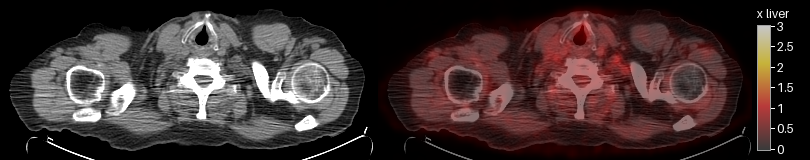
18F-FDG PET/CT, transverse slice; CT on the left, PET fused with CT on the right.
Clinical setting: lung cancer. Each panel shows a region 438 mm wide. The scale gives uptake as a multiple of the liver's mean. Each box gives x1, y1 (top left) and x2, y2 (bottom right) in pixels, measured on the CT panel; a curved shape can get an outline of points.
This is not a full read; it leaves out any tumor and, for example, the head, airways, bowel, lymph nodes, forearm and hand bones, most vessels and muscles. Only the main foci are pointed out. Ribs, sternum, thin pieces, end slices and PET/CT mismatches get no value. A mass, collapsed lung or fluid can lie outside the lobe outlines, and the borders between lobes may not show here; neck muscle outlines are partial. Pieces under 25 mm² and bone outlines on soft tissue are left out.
Lower neck.
The left deep back muscles (part) are at x1=208 y1=92 x2=230 y2=119, mean uptake 0.5 times the liver's. Right deep back muscles (part), x1=170 y1=91 x2=195 y2=115, mean uptake 0.5 times the liver's. The left clavicle is at x1=254 y1=65 x2=270 y2=100. Right clavicle, x1=109 y1=85 x2=133 y2=112, mean uptake 0.5 times the liver's. The left humerus is at x1=291 y1=63 x2=330 y2=103, mean uptake 0.1 times the liver's. Right humerus, x1=66 y1=65 x2=104 y2=105, mean uptake 0.2 times the liver's. The left scapula is at x1=271 y1=76 x2=300 y2=103 and x1=296 y1=115 x2=317 y2=129, mean uptake 0.4 times the liver's. The right scapula is at x1=74 y1=105 x2=99 y2=120, mean uptake 0.3 times the liver's. Vertebrae (parts of three levels) at x1=195 y1=59 x2=213 y2=65 and outline 197,61 200,61 197,65 199,67 216,65 221,69 220,75 232,75 232,79 226,80 220,88 214,88 207,95 203,118 197,117 200,108 198,95 192,88 171,76 172,72 189,70 192,63 and x1=228 y1=85 x2=235 y2=93 and x1=171 y1=89 x2=177 y2=91.